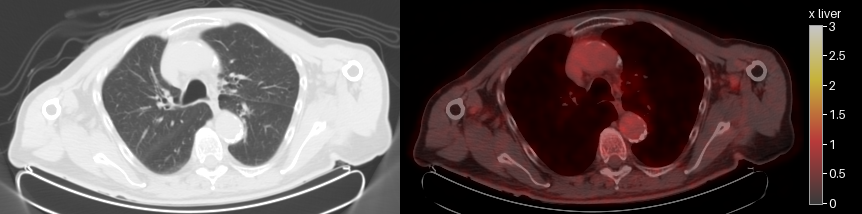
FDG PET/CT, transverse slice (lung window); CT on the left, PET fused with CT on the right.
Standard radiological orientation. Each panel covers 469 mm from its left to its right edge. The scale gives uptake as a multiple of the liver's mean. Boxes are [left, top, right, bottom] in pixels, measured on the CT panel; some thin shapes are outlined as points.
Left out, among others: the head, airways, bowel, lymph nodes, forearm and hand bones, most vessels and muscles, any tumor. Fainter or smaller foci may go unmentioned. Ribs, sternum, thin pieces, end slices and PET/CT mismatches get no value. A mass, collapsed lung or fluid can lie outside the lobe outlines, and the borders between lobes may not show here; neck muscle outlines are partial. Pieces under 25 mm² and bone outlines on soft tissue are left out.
Thoracic level.
Outlined structures:
- Lower lobe of the left lung: [218, 97, 293, 166]; about 0.2 x liver
- Lower lobe of the right lung: outline 200,102 210,107 212,115 194,133 187,163 174,173 152,172 140,160 183,126; about 0.2 x liver
- Upper lobe of the left lung: [199, 23, 299, 106]; about 0.2 x liver
- Upper lobe of the right lung: [102, 36, 198, 160]; about 0.2 x liver
- Aorta: [171, 42, 211, 70] and [216, 111, 242, 141]; about 0.7 x liver
- Left paraspinal muscles: [217, 172, 243, 188]; about 0.4 x liver
- Right paraspinal muscles: [184, 176, 208, 190]; about 0.4 x liver
- Left humerus: [343, 60, 362, 80]; about 0.2 x liver
- Right humerus: [42, 98, 60, 119]; about 0.2 x liver
- Left scapula: outline 317,122 324,123 323,129 307,140 293,166 285,172 281,172 292,163
- Right scapula: outline 99,153 103,154 118,166 131,181 144,185 140,186 131,183 118,168 111,164 97,162 94,158
- Sternum: [169, 16, 217, 33]
- Vertebrae (parts of two levels): [199, 129, 209, 133] and [196, 131, 221, 161] and [196, 167, 226, 183]; about 0.7 x liver
- Right ribs: [125, 37, 138, 51] and [97, 69, 106, 80] and [93, 91, 100, 104] and [103, 115, 111, 130] and [119, 145, 133, 164]
- Left ribs: [251, 24, 266, 35] and [292, 55, 301, 64] and [300, 77, 306, 88] and [295, 100, 301, 113] and [285, 128, 294, 143] and [236, 164, 270, 175]